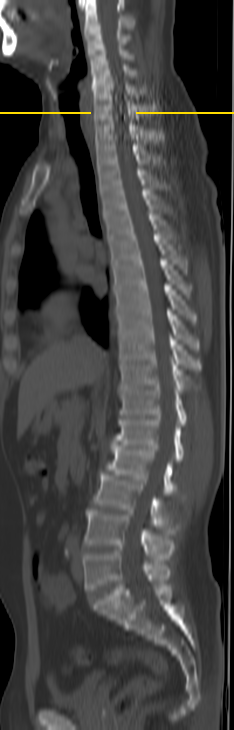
Sagittal CT along the spine; the yellow line, broken over the vertebra, marks the level of the next picture.
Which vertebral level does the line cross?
The line crosses the C7 vertebral body.
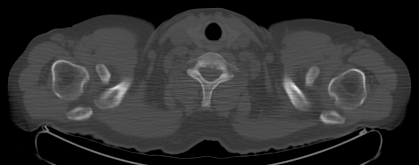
Transverse CT slice, bone window.
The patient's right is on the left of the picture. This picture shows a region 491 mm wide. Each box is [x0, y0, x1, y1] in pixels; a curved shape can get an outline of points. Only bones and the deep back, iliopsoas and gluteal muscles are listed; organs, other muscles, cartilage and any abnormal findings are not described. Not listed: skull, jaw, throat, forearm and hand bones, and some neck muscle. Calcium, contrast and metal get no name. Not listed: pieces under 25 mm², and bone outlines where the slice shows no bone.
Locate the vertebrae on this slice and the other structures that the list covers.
[{"structure": "C7", "location": "outline 208,52 217,53 238,69 233,71 229,66 226,67 232,77 221,81 211,91 209,105 206,106 202,105 201,84 187,70 192,69 196,63 188,62 189,60"}, {"structure": "left clavicle", "location": "[284, 77, 310, 108]"}, {"structure": "right clavicle", "location": "[96, 78, 130, 106]"}, {"structure": "left humerus", "location": "[328, 68, 366, 110]"}, {"structure": "right humerus", "location": "[51, 59, 88, 99]"}, {"structure": "left scapula", "location": "[321, 108, 343, 123] and [306, 68, 317, 84]"}, {"structure": "right scapula", "location": "[68, 106, 91, 119] and [97, 65, 109, 82]"}, {"structure": "left paraspinal muscles (part)", "location": "[213, 84, 236, 110]"}, {"structure": "right paraspinal muscles (part)", "location": "[175, 79, 199, 105]"}]